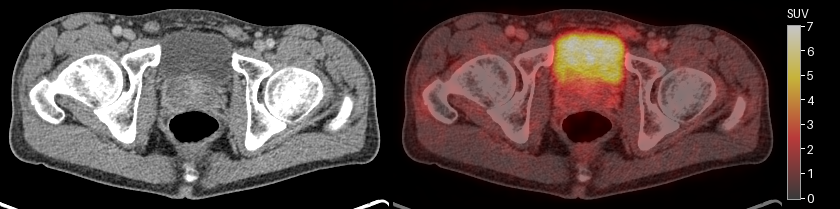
[18F]FDG PET/CT, axial view; CT on the left, PET fused with CT on the right.
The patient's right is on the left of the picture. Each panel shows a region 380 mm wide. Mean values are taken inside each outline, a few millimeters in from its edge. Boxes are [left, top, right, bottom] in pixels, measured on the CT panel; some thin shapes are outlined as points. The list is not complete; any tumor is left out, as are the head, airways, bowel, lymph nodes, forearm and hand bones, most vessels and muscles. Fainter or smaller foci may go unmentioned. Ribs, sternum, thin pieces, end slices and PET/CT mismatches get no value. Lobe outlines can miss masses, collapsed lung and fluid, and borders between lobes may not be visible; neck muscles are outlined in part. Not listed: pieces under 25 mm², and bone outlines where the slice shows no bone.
Pelvis.
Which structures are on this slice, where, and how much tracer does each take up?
| Structure | Location | Uptake |
|---|---|---|
| urinary bladder | [160, 34, 229, 88] | peak above SUV 7, the top of the scale |
| left external iliac or femoral artery | [266, 38, 275, 48] | - |
| right external iliac or femoral artery | [112, 26, 121, 35] | - |
| left external iliac or femoral vein | [254, 40, 265, 51] | - |
| right external iliac or femoral vein | [123, 29, 134, 39] | - |
| left gluteus maximus | outline 351,127 359,127 362,137 359,145 350,151 312,157 227,182 215,183 208,179 209,169 220,158 245,160 306,136 336,133 | SUVmean 0.7 |
| right gluteus maximus | [26, 121, 170, 182] | SUVmean 0.7 |
| right gluteus medius | [26, 75, 31, 80] | - |
| left iliopsoas | [276, 35, 305, 63] | SUVmean 1.0 |
| right iliopsoas | [81, 25, 113, 46] | SUVmean 0.9 |
| left acetabulum, superior pubic ramus and ischium | [231, 52, 285, 149] | SUVmean 1.0 |
| right acetabulum, superior pubic ramus and ischium | outline 157,44 161,46 161,57 158,65 151,66 142,76 133,140 122,142 94,110 116,100 131,86 122,63 123,56 | SUVmean 0.9 |
| coccyx or lowest sacrum | [186, 167, 194, 180] | - |
| left femur | [265, 67, 325, 122] and [330, 96, 352, 130] | SUVmean 0.6 |
| right femur | [29, 54, 122, 123] | SUVmean 0.6 |